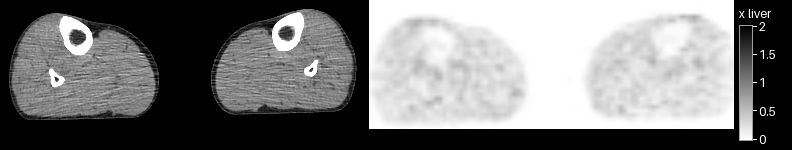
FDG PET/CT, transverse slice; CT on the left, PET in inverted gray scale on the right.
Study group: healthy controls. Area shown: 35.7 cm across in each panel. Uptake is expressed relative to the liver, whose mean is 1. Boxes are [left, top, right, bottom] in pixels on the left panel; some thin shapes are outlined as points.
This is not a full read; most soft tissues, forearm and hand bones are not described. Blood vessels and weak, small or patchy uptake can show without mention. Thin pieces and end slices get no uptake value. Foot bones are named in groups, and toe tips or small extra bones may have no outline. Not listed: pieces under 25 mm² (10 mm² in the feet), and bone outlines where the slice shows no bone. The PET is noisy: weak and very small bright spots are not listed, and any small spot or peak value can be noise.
The slice passes through the lower legs.
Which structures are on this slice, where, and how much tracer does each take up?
| Structure | Location | Uptake |
|---|---|---|
| left fibula | [304, 60, 317, 76] | - |
| right fibula | [49, 69, 63, 86] | - |
| left tibia | [272, 12, 304, 51] | mean uptake 0.2 times the liver's |
| right tibia | [59, 16, 92, 55] | mean uptake 0.1 times the liver's |